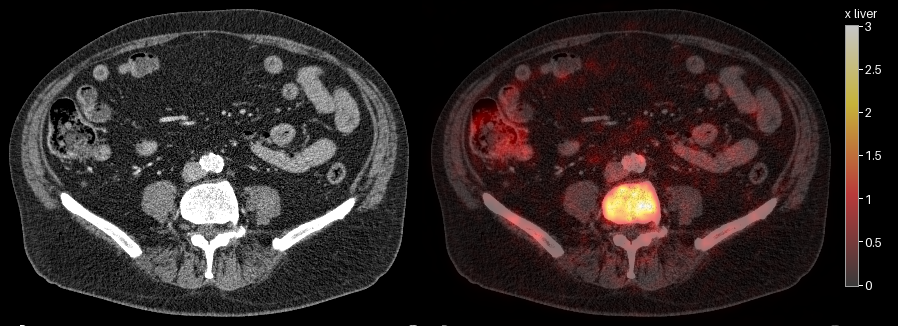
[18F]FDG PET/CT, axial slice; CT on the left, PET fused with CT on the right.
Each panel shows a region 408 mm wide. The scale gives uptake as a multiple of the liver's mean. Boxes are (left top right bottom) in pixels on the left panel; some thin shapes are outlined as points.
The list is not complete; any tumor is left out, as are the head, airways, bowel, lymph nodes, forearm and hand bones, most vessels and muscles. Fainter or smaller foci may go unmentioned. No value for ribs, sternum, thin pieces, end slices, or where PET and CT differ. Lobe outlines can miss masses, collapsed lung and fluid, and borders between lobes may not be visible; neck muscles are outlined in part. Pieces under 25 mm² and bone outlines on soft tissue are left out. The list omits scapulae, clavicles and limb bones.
Level of the iliac crests.
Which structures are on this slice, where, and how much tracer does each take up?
Outlined structures:
Left iliac artery: (213 158 223 170)
Right iliac artery: (199 154 212 169)
Inferior vena cava: (184 162 203 180)
Left deep back muscles: (216 248 275 289); mean uptake 0.2 times the liver's
Right deep back muscles: (142 247 203 286); mean uptake 0.2 times the liver's
Right gluteus medius: outline 76,219 81,219 106,234 117,244 117,249 95,240 79,229 75,223
Left psoas: (247 187 278 221); mean uptake 0.3 times the liver's
Right psoas: (144 181 175 220); mean uptake 0.3 times the liver's
Left hip bone: outline 350,198 355,198 354,204 343,217 307,233 284,250 273,247 275,239 299,225 321,218; mean uptake 0.5 times the liver's
Right hip bone: outline 61,193 66,193 85,210 123,231 138,245 141,254 131,257 114,238 67,209 62,204; mean uptake 0.5 times the liver's
Vertebra: (181 181 237 223) and (236 228 244 235) and outline 219,234 227,234 229,237 226,244 215,248 212,253 212,277 205,277 205,251 193,244 192,238 201,236 209,245; mean uptake 2.0 times the liver's